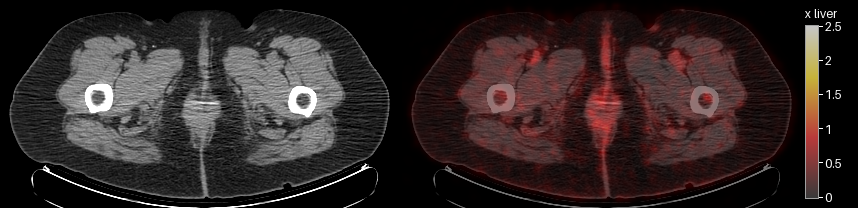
PET/CT with FDG, transverse slice; CT on the left, PET fused with CT on the right.
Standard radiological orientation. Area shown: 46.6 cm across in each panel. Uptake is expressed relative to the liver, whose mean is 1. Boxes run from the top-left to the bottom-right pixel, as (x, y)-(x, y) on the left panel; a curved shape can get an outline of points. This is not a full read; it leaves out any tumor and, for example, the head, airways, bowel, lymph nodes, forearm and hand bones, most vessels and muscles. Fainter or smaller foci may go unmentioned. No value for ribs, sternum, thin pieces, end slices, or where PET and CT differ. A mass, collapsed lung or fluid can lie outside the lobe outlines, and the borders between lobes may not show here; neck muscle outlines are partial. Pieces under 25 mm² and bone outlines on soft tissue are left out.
Level of the upper thighs, below the pelvic bones.
| Structure | Location | Uptake |
|---|---|---|
| left gluteus maximus | (252, 120)-(332, 162) | mean uptake 0.2 times the liver's |
| right gluteus maximus | (67, 119)-(157, 161) | mean uptake 0.2 times the liver's |
| left femur | (288, 86)-(316, 116) | mean uptake 0.3 times the liver's |
| right femur | (85, 83)-(112, 112) | mean uptake 0.4 times the liver's |